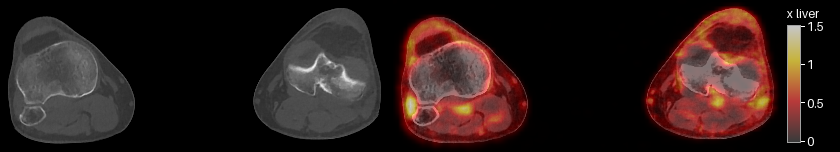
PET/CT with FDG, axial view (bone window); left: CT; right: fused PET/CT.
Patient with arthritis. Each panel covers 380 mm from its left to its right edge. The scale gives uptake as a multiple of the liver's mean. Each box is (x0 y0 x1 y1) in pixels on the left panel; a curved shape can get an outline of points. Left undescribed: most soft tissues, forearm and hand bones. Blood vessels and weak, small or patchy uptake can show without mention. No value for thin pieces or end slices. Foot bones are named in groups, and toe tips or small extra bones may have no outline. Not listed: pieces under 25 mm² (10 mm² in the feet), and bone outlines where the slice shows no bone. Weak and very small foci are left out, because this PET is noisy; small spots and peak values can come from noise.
At or near the knees.
Right fibula, (19 103 45 125), mean uptake 0.2 times the liver's. Left tibia, (288 46 366 101), mean uptake 0.1 times the liver's. Right tibia, (17 40 98 104), mean uptake 0.1 times the liver's.
Focal uptake in the right knee region, next to the right fibula, at (11 96 23 117): peak over 1.5 x liver, where the scale ends. A blood vessel, other physiologic uptake, inflammation or a lesion can look like this.